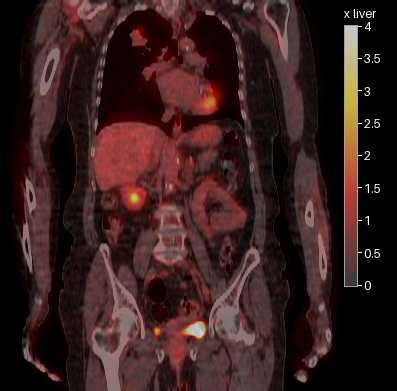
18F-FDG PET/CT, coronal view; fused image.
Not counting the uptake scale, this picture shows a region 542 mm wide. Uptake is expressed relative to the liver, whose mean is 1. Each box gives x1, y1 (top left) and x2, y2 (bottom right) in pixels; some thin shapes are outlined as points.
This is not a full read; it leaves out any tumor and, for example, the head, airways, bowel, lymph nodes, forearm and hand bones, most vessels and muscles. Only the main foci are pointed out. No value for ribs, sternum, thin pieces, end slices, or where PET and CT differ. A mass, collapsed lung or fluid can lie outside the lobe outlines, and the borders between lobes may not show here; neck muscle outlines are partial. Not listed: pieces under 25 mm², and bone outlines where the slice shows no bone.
The plane lies in the middle of the trunk.
Anatomy and uptake:
Left adrenal gland: x1=183 y1=166 x2=192 y2=184
Right adrenal gland: x1=145 y1=163 x2=151 y2=174
Urinary bladder: x1=176 y1=322 x2=200 y2=334 and x1=157 y1=328 x2=167 y2=331; peak above 4 times the liver's mean, the top of the scale
Right kidney: x1=121 y1=181 x2=145 y2=209; mean uptake 1.9 times the liver's
Liver: x1=94 y1=122 x2=156 y2=190; here 1.1 times the whole liver's mean
Left lower lobe: outline 220,106 238,106 243,124 237,118 209,118 208,121 198,121 197,124 192,124 187,130 183,130 182,119 193,119 194,116 214,116
Right lower lobe: x1=97 y1=59 x2=162 y2=130 and x1=165 y1=119 x2=173 y2=130; mean uptake 0.3 times the liver's
Left upper lobe: x1=188 y1=13 x2=238 y2=105; mean uptake 0.3 times the liver's
Right upper lobe: x1=107 y1=9 x2=170 y2=65; mean uptake 0.3 times the liver's
Pancreas: x1=198 y1=150 x2=216 y2=174; mean uptake 0.5 times the liver's
Stomach: x1=183 y1=125 x2=221 y2=146; mean uptake 0.9 times the liver's
Myocardium: x1=193 y1=84 x2=216 y2=115; peak uptake 2.3 times the liver's mean
Left atrium: x1=160 y1=72 x2=199 y2=108; mean uptake 0.7 times the liver's
Left ventricle: x1=196 y1=94 x2=202 y2=105
Aorta: x1=163 y1=144 x2=178 y2=190 and x1=180 y1=41 x2=189 y2=46; mean uptake 0.9 times the liver's
Left iliac artery: x1=193 y1=266 x2=200 y2=277
Left iliac vein: x1=176 y1=260 x2=187 y2=268 and x1=201 y1=282 x2=208 y2=296
Right iliac vein: x1=144 y1=266 x2=153 y2=287
Inferior vena cava: x1=151 y1=128 x2=164 y2=168 and x1=160 y1=106 x2=174 y2=121
Pulmonary artery: x1=186 y1=53 x2=199 y2=65 and x1=148 y1=63 x2=168 y2=71; mean uptake 0.6 times the liver's
Left gluteus medius: x1=251 y1=266 x2=268 y2=321; mean uptake 0.3 times the liver's
Right gluteus medius: x1=83 y1=253 x2=103 y2=334; mean uptake 0.3 times the liver's
Left gluteus minimus: x1=241 y1=278 x2=253 y2=324; mean uptake 0.3 times the liver's
Right gluteus minimus: x1=97 y1=275 x2=113 y2=327; mean uptake 0.4 times the liver's
Left iliopsoas: outline 188,219 205,247 211,271 214,272 217,278 223,278 224,282 228,282 241,260 243,260 238,277 218,299 212,299 209,285 205,281 204,275 195,259 190,240 and x1=231 y1=347 x2=240 y2=362; mean uptake 0.3 times the liver's
Right psoas: x1=134 y1=228 x2=153 y2=274; mean uptake 0.4 times the liver's
Right iliopsoas: x1=117 y1=266 x2=136 y2=293; mean uptake 0.4 times the liver's
Left ilium and acetabulum: outline 251,247 257,250 258,262 247,272 241,285 237,300 238,312 236,315 223,315 214,325 214,334 210,337 209,316 212,312 212,307 216,300 219,300 228,288 234,284 236,278 239,277 248,250; mean uptake 0.3 times the liver's
Left inferior pubic (ischiopubic) ramus: x1=190 y1=347 x2=196 y2=359
Right ilium and acetabulum: outline 100,244 106,244 110,268 117,281 133,297 143,322 144,337 141,337 141,328 137,327 130,318 113,318 115,302 113,288 100,252; mean uptake 0.4 times the liver's
Right inferior pubic (ischiopubic) ramus: x1=156 y1=350 x2=164 y2=362
Left clavicle: x1=233 y1=0 x2=238 y2=2
Left femur: x1=215 y1=313 x2=254 y2=346; mean uptake 0.2 times the liver's
Right femur: x1=92 y1=316 x2=137 y2=390; mean uptake 0.4 times the liver's
Left humerus: x1=264 y1=0 x2=288 y2=58; mean uptake 0.2 times the liver's
Right humerus: x1=40 y1=50 x2=58 y2=93 and x1=70 y1=0 x2=79 y2=5; mean uptake 0.3 times the liver's
Left scapula: x1=244 y1=3 x2=253 y2=8
Right scapula: x1=78 y1=0 x2=106 y2=18; mean uptake 0.5 times the liver's
Vertebrae (parts of six levels): x1=152 y1=0 x2=178 y2=8 and x1=165 y1=9 x2=174 y2=15 and x1=166 y1=206 x2=173 y2=209 and x1=159 y1=210 x2=181 y2=227 and x1=159 y1=235 x2=184 y2=249 and x1=159 y1=256 x2=179 y2=262; mean uptake 0.6 times the liver's
Right ribs: x1=135 y1=3 x2=145 y2=8 and x1=117 y1=19 x2=123 y2=24 and x1=108 y1=31 x2=112 y2=37 and x1=103 y1=44 x2=106 y2=52 and x1=100 y1=59 x2=104 y2=65 and x1=98 y1=69 x2=102 y2=77 and x1=97 y1=78 x2=101 y2=90 and x1=97 y1=94 x2=99 y2=105 and x1=94 y1=119 x2=96 y2=130 and x1=91 y1=147 x2=93 y2=155 and x1=92 y1=178 x2=94 y2=190
Left ribs: x1=206 y1=9 x2=213 y2=15 and x1=222 y1=22 x2=229 y2=27 and x1=232 y1=34 x2=237 y2=40 and x1=236 y1=44 x2=241 y2=52 and x1=238 y1=59 x2=241 y2=68 and x1=239 y1=72 x2=242 y2=80 and x1=238 y1=91 x2=242 y2=99 and x1=242 y1=109 x2=245 y2=121 and x1=246 y1=135 x2=249 y2=146 and x1=250 y1=163 x2=252 y2=171
Increased uptake in or close to the urinary bladder lies at x1=155 y1=328 x2=159 y2=334 and x1=183 y1=322 x2=205 y2=337; highest among them: peak above 4 times the liver's mean, the top of the scale. On PET there is increased uptake at x1=130 y1=194 x2=137 y2=202, in or next to the right kidney (peak uptake 3.3 times the liver's mean).